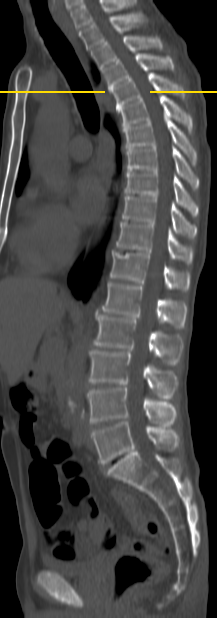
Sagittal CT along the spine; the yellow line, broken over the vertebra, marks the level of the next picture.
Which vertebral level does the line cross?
The line runs through the body of T5.
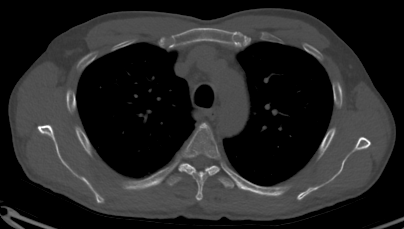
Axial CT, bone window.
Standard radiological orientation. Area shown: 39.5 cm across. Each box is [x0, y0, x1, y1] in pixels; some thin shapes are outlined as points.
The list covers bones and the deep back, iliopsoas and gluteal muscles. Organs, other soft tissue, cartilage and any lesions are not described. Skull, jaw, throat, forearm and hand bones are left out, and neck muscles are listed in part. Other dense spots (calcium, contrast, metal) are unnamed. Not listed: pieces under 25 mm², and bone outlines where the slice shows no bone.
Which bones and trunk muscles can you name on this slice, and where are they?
T5: [183, 124, 219, 158] and [179, 165, 206, 199] and [207, 168, 218, 175]. The part of T6 is at [220, 178, 233, 186] and [182, 163, 194, 169] and [205, 166, 216, 171] and [168, 178, 175, 184]. Left rib 2: [262, 34, 282, 43]. Left rib 3: [304, 45, 323, 60]. Left rib 4: [333, 83, 341, 107]. Left rib 5: [317, 129, 334, 160]. Left rib 6: outline 220,161 252,184 267,188 286,188 275,195 243,189 221,167. Right rib 2: [111, 41, 131, 51]. Right rib 3 at [77, 54, 94, 71]. The right rib 4 is at [67, 91, 74, 114]. The right rib 5 is at [76, 128, 91, 156]. Right rib 6: outline 179,157 181,157 180,162 157,183 135,188 126,187 128,183 144,180 165,170 172,166. Sternum: [173, 27, 235, 45]. The left scapula is at outline 360,137 366,138 370,144 366,148 352,152 345,160 341,171 333,179 300,199 297,198 309,187 320,185 330,179 339,170 344,158. Right scapula: outline 46,124 53,129 61,157 77,174 90,183 103,198 102,202 98,202 86,183 63,164 53,140 38,130 38,126. The left paraspinal muscles are at [205, 180, 237, 203]. The right paraspinal muscles are at [162, 178, 195, 201].